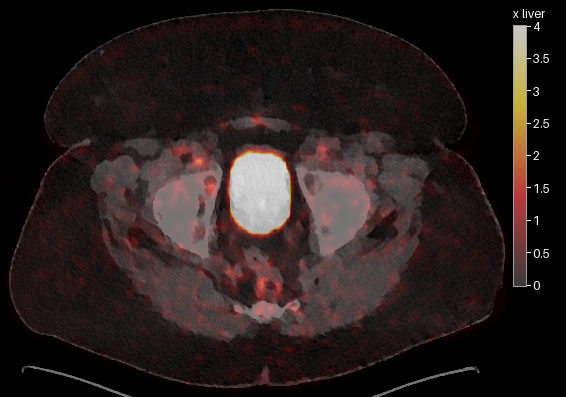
18F-FDG PET/CT, axial view; fused image.
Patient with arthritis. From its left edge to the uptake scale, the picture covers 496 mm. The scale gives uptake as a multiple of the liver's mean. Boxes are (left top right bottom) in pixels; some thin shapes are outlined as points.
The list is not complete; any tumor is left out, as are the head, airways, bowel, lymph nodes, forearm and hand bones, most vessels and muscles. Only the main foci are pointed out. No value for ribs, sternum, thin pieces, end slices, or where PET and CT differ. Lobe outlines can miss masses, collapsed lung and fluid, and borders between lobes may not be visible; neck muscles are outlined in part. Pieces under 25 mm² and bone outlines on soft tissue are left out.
Pelvic level.
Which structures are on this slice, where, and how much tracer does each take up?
On this slice:
- Urinary bladder: (232 143 287 214); peak over 4 x liver, where the scale ends
- Left femoral artery: (327 138 338 151)
- Right femoral artery: (177 140 189 151)
- Left external iliac or femoral vein: (310 144 326 166)
- Right femoral vein: (191 144 204 160)
- Left gluteus maximus: (287 243 412 332); mean uptake 0.2 times the liver's
- Right gluteus maximus: (122 256 238 337); mean uptake 0.2 times the liver's
- Left gluteus medius: (379 192 412 246); mean uptake 0.2 times the liver's
- Right gluteus medius: (102 196 144 254); mean uptake 0.3 times the liver's
- Left gluteus minimus: outline 388,172 392,173 395,180 392,205 383,220 370,231 371,223 381,206 384,176; mean uptake 0.2 times the liver's
- Right gluteus minimus: outline 131,200 135,203 136,214 142,223 153,232 164,236 167,243 156,242 131,223
- Left iliopsoas: (330 147 369 171); mean uptake 0.2 times the liver's
- Right iliopsoas: (154 152 184 172); mean uptake 0.2 times the liver's
- Left ilium, acetabulum and superior pubic ramus: (295 166 365 254); mean uptake 0.2 times the liver's
- Right ilium, acetabulum and superior pubic ramus: (162 166 222 257); mean uptake 0.4 times the liver's
- Sacrum: (234 300 299 320); mean uptake 0.6 times the liver's
- Left femur: (324 177 371 222); mean uptake 0.2 times the liver's
- Right femur: (151 180 199 228); mean uptake 0.2 times the liver's
On PET there is increased uptake at (228 151 290 234), in or next to the urinary bladder (peak over 4 x liver, where the scale ends).